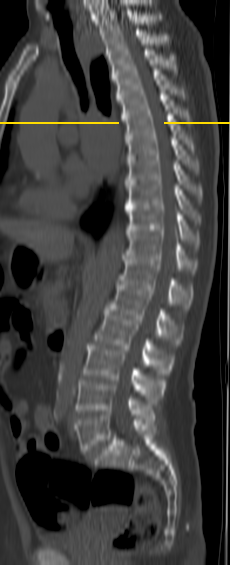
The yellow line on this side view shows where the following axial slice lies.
The line crosses the T6 vertebral body.
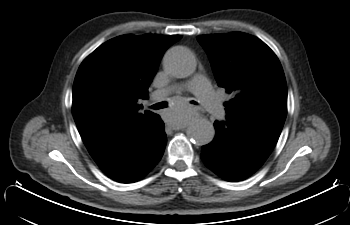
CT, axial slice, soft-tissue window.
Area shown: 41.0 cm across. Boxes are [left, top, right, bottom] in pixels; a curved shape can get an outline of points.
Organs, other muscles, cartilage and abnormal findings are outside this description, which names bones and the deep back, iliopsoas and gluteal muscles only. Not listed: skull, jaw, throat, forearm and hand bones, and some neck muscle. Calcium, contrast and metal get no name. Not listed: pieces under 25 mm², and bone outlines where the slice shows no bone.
Anatomy:
T6 vertebra: [165, 135, 195, 180]
Left 4th rib: [258, 35, 280, 56]
Left 5th rib: [287, 93, 293, 114]
Left 6th rib: [276, 130, 287, 155]
Left 7th rib: outline 260,173 262,176 257,181 241,189 222,187 208,177 225,183 240,183
Right 4th rib: [79, 40, 101, 60]
Right 5th rib: [66, 91, 71, 107]
Right 6th rib: [70, 125, 80, 147]
Right 7th rib: outline 95,171 118,184 134,184 156,176 142,186 120,190 112,188 100,180 94,173
Sternum: [165, 25, 196, 34]
Left scapula: outline 304,146 307,146 310,151 295,157 285,171 272,180 261,184 263,181 271,179 279,174 297,151
Right scapula: outline 54,150 60,152 80,176 92,183 103,186 105,189 86,182 76,175 66,163 52,158 49,154
Left deep back muscles: [184, 178, 212, 195]
Right deep back muscles: [149, 178, 176, 194]